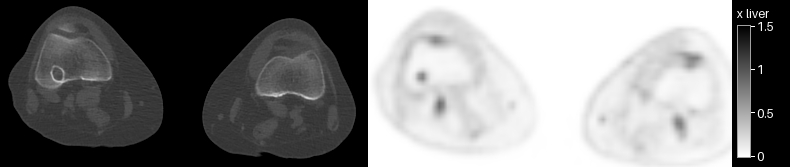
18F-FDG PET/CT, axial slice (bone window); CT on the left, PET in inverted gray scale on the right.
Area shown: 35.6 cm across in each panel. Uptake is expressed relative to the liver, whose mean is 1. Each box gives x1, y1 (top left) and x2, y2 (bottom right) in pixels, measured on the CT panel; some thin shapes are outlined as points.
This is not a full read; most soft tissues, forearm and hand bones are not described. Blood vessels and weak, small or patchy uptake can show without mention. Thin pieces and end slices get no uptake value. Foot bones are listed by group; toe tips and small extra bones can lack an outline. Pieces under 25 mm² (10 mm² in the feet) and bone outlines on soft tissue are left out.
Level of the knees.
[{"structure": "left femur", "location": "x1=255 y1=50 x2=325 y2=101", "uptake": "mean uptake 0.2 times the liver's"}, {"structure": "right femur", "location": "x1=35 y1=33 x2=111 y2=91", "uptake": "mean uptake 0.1 times the liver's"}, {"structure": "right patella", "location": "x1=56 y1=21 x2=74 y2=32"}]